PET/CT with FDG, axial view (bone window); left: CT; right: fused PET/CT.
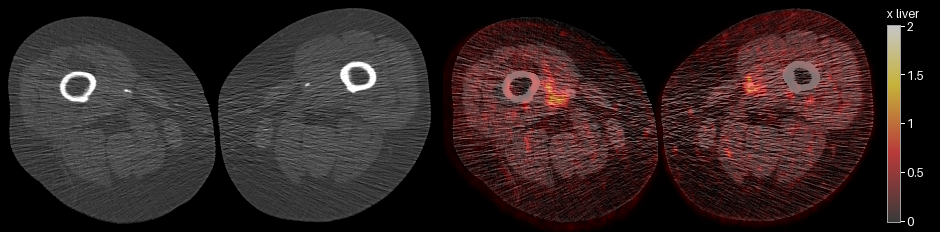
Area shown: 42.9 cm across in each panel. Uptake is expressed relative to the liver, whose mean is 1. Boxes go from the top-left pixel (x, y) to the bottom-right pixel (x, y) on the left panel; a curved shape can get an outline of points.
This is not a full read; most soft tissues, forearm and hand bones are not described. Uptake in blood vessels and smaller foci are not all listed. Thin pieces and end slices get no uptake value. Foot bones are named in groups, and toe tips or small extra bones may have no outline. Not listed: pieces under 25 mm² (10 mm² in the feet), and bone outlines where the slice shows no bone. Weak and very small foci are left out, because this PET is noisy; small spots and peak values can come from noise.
The slice passes through the thighs.
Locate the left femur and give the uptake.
At (339, 60) to (376, 93); mean uptake 0.1 times the liver's.
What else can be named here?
Right femur: (59, 71) to (96, 103); mean uptake 0.2 times the liver's